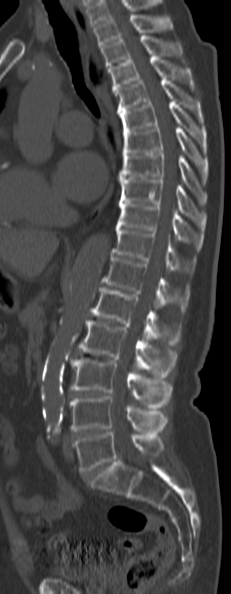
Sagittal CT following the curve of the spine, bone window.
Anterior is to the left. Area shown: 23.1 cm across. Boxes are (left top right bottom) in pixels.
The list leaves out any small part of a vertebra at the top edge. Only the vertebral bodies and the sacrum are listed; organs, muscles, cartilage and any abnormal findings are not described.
Vertebral bodies, top to bottom:
- T1: (88 3 108 21)
- T2: (95 22 117 43)
- T3: (103 42 128 62)
- T4: (110 62 136 85)
- T5: (119 84 146 107)
- T6: (120 105 155 131)
- T7: (125 130 161 152)
- T8: (125 156 163 176)
- T9: (122 180 161 202)
- T10: (120 201 158 230)
- T11: (117 231 153 257)
- T12: (107 258 144 290)
- L1: (95 288 136 322)
- L2: (82 323 125 356)
- L3: (73 358 115 390)
- L4: (72 396 111 428)
- L5: (76 433 114 470)
- Sacrum and coccyx: (90 456 200 584)